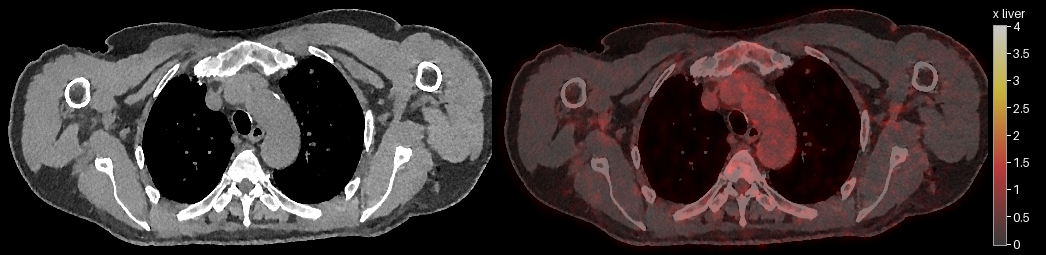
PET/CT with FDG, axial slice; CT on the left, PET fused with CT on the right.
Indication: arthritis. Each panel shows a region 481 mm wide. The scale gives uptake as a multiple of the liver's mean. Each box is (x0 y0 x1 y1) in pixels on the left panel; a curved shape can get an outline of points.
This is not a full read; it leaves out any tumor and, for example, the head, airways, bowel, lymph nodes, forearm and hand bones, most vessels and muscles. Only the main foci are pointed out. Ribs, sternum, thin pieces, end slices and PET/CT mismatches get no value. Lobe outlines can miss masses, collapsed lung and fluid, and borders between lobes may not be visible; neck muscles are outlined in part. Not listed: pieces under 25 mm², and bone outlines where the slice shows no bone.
Chest.
Structures:
- Lower lobe of the left lung: (273 171 337 204); about 0.2 x liver
- Upper lobe of the left lung: (279 55 364 193); about 0.2 x liver
- Upper lobe of the right lung: (141 72 232 204); about 0.1 x liver
- Aorta: (242 85 300 169); about 0.7 x liver
- Left paraspinal muscles: (252 202 283 222); about 0.3 x liver
- Right paraspinal muscles: (212 200 242 222); about 0.3 x liver
- Left humerus: (417 61 443 90); about 0.2 x liver
- Right humerus: (64 76 89 107); about 0.3 x liver
- Left scapula: outline 399,147 410,150 409,161 393,177 392,189 383,204 366,219 362,219 365,211 375,207 388,192 393,176 394,158
- Right scapula: outline 98,159 111,161 115,195 136,220 148,225 148,230 133,221 116,201 109,177 96,170 95,162
- Sternum: (220 40 280 70)
- Vertebrae (parts of two levels): (228 149 263 182) and (228 183 239 193) and (251 183 262 193) and (241 194 259 225) and (214 194 230 210) and (261 194 277 210); about 0.8 x liver
- Right ribs: (194 60 203 76) and (154 65 177 96) and (135 146 143 168) and outline 225,173 228,173 229,184 215,197 208,210 191,218 178,218 178,214 185,208 208,196 221,183 and (146 186 159 202)
- Left ribs: (309 46 333 62) and (288 56 294 64) and (365 112 373 151) and outline 265,174 269,174 269,181 284,196 317,209 319,215 308,218 281,207 276,197 262,186 and (345 179 359 199)